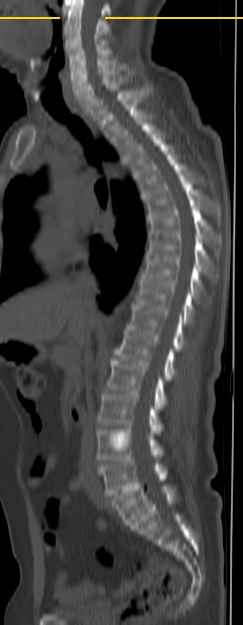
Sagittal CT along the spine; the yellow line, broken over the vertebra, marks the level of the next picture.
The slice is at C2.
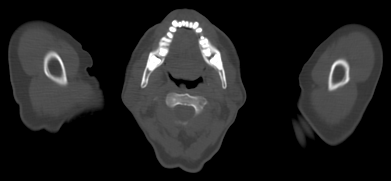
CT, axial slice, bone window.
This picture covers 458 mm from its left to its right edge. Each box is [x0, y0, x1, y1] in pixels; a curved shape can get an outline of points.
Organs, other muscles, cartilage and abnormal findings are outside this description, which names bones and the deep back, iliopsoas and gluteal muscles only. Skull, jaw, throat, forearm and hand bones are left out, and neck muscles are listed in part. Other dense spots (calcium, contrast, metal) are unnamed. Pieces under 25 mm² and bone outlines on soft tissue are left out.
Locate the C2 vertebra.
At [168, 93, 206, 113].
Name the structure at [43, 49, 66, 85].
Right humerus.
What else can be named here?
Part of C1: [166, 96, 170, 105]
Left humerus: [328, 56, 350, 90]